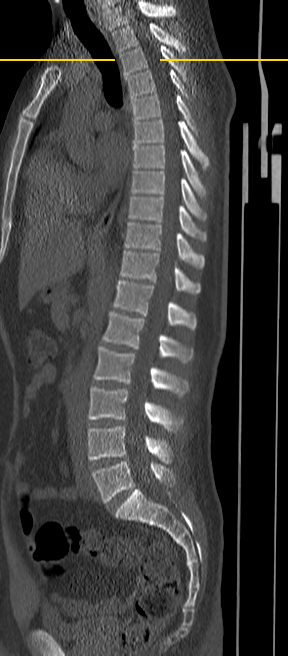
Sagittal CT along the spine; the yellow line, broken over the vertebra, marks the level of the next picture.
The line runs through the body of T3.
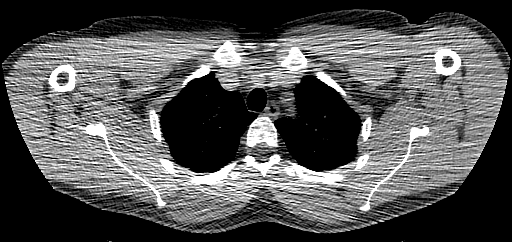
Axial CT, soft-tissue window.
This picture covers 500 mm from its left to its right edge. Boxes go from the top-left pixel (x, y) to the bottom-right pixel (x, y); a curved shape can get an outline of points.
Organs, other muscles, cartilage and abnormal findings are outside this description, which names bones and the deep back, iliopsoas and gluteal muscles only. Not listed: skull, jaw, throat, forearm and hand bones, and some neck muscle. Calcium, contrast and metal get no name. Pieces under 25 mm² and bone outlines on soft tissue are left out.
The T3 vertebra is at (246, 117) to (276, 146) and (244, 159) to (279, 175). Part of T4 at (284, 168) to (293, 175) and (244, 156) to (253, 160) and (271, 154) to (279, 160) and (231, 171) to (237, 176). Left 1st rib at (317, 73) to (344, 93). The left 2nd rib is at (363, 117) to (370, 138). Left 3rd rib at (357, 154) to (367, 169). Left 4th rib: (290, 163) to (340, 183). The right 1st rib is at (183, 67) to (208, 84). Right 2nd rib: (151, 111) to (159, 140). Right 3rd rib: (160, 159) to (176, 172). The right 4th rib is at outline (233, 163) (235, 163) (228, 174) (220, 180) (199, 184) (192, 181) (194, 177) (215, 173). Left clavicle: (281, 47) to (307, 70). Right clavicle: (212, 42) to (240, 64). Left humerus: (434, 48) to (460, 75). The right humerus is at (49, 65) to (75, 91). Left scapula at outline (414, 127) (427, 127) (428, 131) (412, 141) (405, 161) (372, 193) (368, 208) (362, 209) (372, 189) (403, 159) (408, 149) (410, 131). Right scapula: outline (98, 123) (104, 126) (108, 144) (115, 156) (156, 189) (164, 202) (162, 205) (158, 204) (155, 193) (148, 185) (115, 160) (101, 136) (91, 135) (86, 131) (89, 124). Left deep back muscles: (269, 167) to (297, 192). The right deep back muscles are at (229, 167) to (259, 193).